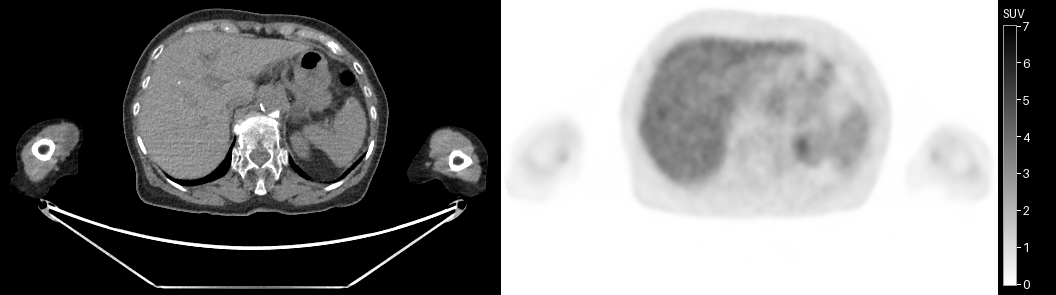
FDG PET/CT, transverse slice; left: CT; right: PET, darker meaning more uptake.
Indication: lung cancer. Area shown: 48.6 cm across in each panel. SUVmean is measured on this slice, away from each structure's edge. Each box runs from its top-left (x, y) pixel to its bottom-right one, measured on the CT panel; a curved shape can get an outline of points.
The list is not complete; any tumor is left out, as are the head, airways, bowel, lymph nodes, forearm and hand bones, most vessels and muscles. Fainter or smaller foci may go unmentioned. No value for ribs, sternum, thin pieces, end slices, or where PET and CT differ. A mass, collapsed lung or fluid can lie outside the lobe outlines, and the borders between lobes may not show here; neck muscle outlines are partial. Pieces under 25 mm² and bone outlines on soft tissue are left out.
Lower chest and upper abdomen.
The right adrenal gland is at (228, 108) to (232, 119). Left kidney at (290, 133) to (309, 158). The liver is at (139, 32) to (309, 178), SUVmean about 3.3. Left lower lobe at (293, 165) to (306, 176). Right lower lobe at outline (228, 153) (230, 153) (229, 167) (218, 178) (198, 184) (177, 182) (203, 179) (216, 170). Spleen (304, 97) to (366, 165): SUVmean about 2.5. The stomach is at (293, 49) to (330, 110), SUVmean about 2.2. Aorta, (259, 86) to (286, 112), SUVmean about 2.8. Inferior vena cava: (227, 93) to (249, 107). The left deep back muscles are at (267, 177) to (316, 202), SUVmean about 1.1. The right deep back muscles are at (198, 178) to (252, 202), SUVmean about 1.1. The left humerus is at (449, 150) to (470, 170), SUVmean about 0.6. The right humerus is at (32, 139) to (54, 160), SUVmean about 0.6. Vertebrae (parts of two levels) (235, 117) to (281, 179) and (255, 178) to (265, 194): SUVmean about 1.7. Right ribs: (152, 46) to (161, 58) and (142, 77) to (148, 88) and (133, 103) to (138, 114) and (138, 137) to (145, 153) and (232, 150) to (238, 166) and (169, 181) to (184, 190). The left ribs are at (331, 43) to (340, 53) and (354, 63) to (362, 73) and (364, 87) to (370, 96) and (371, 107) to (375, 118) and (366, 142) to (373, 158) and (282, 152) to (286, 163) and (325, 182) to (341, 190).